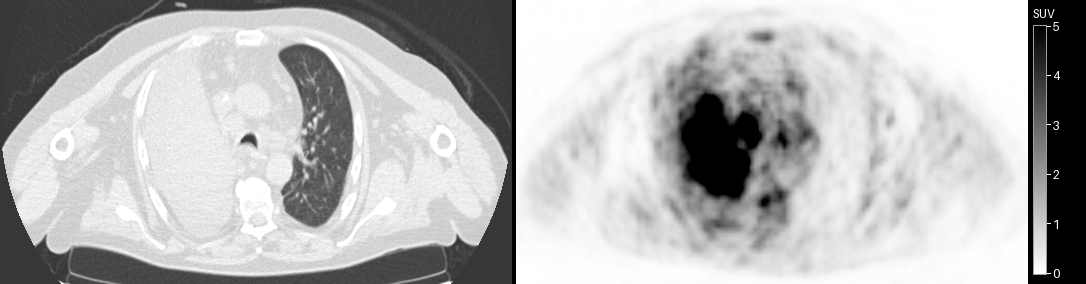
[18F]FDG PET/CT, axial slice (lung window); CT on the left, PET in inverted gray scale on the right.
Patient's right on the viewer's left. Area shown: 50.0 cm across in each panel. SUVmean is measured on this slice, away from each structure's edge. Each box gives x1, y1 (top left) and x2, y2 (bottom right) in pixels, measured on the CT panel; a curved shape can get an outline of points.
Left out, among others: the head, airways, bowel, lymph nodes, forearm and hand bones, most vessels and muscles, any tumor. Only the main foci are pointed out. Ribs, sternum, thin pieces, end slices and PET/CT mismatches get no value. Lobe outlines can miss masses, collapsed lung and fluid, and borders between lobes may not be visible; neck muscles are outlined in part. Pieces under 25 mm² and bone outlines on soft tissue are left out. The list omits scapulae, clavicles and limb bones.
The slice passes through the chest.
Structures:
Left lower lobe: x1=281 y1=181 x2=342 y2=227; SUVmean about 0.5
Left upper lobe: x1=278 y1=44 x2=353 y2=190; SUVmean about 0.5
Aorta: x1=235 y1=84 x2=271 y2=117 and x1=266 y1=152 x2=291 y2=185; SUVmean about 1.9
Left deep back muscles: x1=264 y1=232 x2=297 y2=251; SUVmean about 0.9
Right deep back muscles: x1=220 y1=235 x2=254 y2=256; SUVmean about 1.6
Sternum: x1=236 y1=30 x2=262 y2=44
Vertebrae (parts of two levels): x1=247 y1=179 x2=268 y2=188 and x1=236 y1=183 x2=277 y2=238; SUVmean about 3.5
Right ribs: x1=137 y1=74 x2=151 y2=116 and x1=138 y1=140 x2=148 y2=168 and x1=151 y1=189 x2=166 y2=222
Left ribs: x1=308 y1=40 x2=345 y2=77 and x1=355 y1=115 x2=360 y2=145 and x1=352 y1=157 x2=359 y2=182 and x1=341 y1=194 x2=354 y2=219
Increased uptake in the chest, right of the midline covers x1=162 y1=90 x2=247 y2=201 (peak over SUV 5, where the scale ends). There is a focus of increased uptake in the chest, near the midline (peak over SUV 5, where the scale ends), at x1=258 y1=127 x2=273 y2=148. A focus of increased uptake lies in the chest, left of the midline, at x1=286 y1=130 x2=292 y2=137; peak SUV 4.1 in this picture.